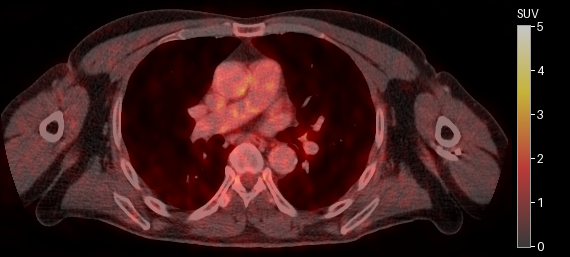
18F-FDG PET/CT, axial slice; PET fused with CT.
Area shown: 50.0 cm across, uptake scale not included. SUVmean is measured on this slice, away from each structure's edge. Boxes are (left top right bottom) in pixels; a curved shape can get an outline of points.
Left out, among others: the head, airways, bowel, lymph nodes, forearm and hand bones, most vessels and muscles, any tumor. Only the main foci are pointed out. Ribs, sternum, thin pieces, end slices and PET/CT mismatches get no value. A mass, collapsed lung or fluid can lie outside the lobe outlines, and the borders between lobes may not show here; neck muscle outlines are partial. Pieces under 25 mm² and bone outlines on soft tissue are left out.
Thoracic level.
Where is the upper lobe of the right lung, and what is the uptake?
At (121 38 239 183); mean SUV 0.4.
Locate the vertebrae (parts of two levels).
At (231 144 262 171) and (232 178 243 189) and (254 179 265 189) and (235 189 260 204) and (221 196 228 206).
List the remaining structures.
Aorta: (214 61 247 97) and (268 144 296 174); mean SUV 1.5
Left paraspinal muscles: (251 196 287 228); mean SUV 0.7
Left humerus: (435 116 459 148); mean SUV 0.4
Lower lobe of the left lung: (278 147 365 209); mean SUV 0.6
Upper lobe of the left lung: (252 33 374 160); mean SUV 0.4
Right humerus: (40 111 63 141); mean SUV 0.5
Right ribs: (160 35 173 43) and (114 101 120 149) and (121 161 139 189) and outline 227,167 231,169 233,178 219,205 208,214 191,218 191,215 219,190 225,180 and (146 196 170 215)
Sternum: (233 23 263 36)
Pulmonary artery: outline 258,59 271,59 279,65 279,84 273,98 256,114 227,131 198,137 195,124 201,118 248,92 249,68 and (308 144 316 152); mean SUV 1.6
Left ribs: (375 110 382 146) and (358 164 374 189) and outline 266,169 270,171 271,180 280,195 291,205 294,210 293,214 282,210 276,203 264,179 263,174 and (321 199 350 218)
Left scapula: outline 376,197 378,202 372,211 358,224 343,233 341,232 341,228
Right scapula: outline 114,192 129,200 137,213 149,224 148,228 144,228 134,220 116,202
Lower lobe of the right lung: (147 141 231 209); mean SUV 0.7
Right paraspinal muscles: (208 196 242 229); mean SUV 0.7